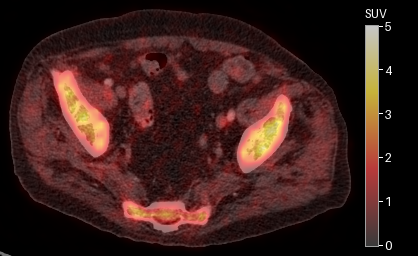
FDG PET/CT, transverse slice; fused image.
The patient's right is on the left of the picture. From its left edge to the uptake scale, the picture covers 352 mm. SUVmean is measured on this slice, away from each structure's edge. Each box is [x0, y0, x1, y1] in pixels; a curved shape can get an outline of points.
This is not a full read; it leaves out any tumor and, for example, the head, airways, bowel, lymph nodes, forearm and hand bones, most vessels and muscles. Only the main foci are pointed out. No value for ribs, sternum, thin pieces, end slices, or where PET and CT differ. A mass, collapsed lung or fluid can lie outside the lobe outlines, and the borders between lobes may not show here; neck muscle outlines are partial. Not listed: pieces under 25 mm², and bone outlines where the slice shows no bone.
The slice passes through the pelvis.
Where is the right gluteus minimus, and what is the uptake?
Outline 40,79 49,81 59,114 78,139 78,146 65,140 45,115 37,89; SUVmean about 0.7.
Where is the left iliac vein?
At [216, 113, 226, 127].
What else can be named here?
Left ilium: [237, 96, 290, 172]; SUVmean about 2.9
Left iliopsoas: [237, 84, 301, 123]; SUVmean about 0.9
Left iliac artery: [227, 108, 235, 120]
Right iliac artery: [105, 79, 112, 86]
Right iliopsoas: outline 60,64 109,88 112,103 103,109 94,107 80,92 73,75 60,69; SUVmean about 1.1
Left gluteus medius: [256, 118, 332, 184]; SUVmean about 0.8
Left gluteus maximus: [211, 184, 320, 227]; SUVmean about 0.6
Right gluteus maximus: outline 31,156 43,159 56,170 83,179 109,195 120,208 121,220 110,220 95,207 45,183 34,172; SUVmean about 0.6
Left gluteus minimus: outline 301,105 306,105 313,113 306,137 300,146 268,166 268,159 293,132; SUVmean about 0.5
Sacrum: [122, 201, 210, 232]; SUVmean about 2.2
Right gluteus medius: outline 28,88 35,91 43,123 83,167 76,166 67,158 34,154 25,143 20,102; SUVmean about 0.8
Right ilium: [53, 70, 109, 157]; SUVmean about 2.6
Right iliac vein: [116, 85, 126, 97]